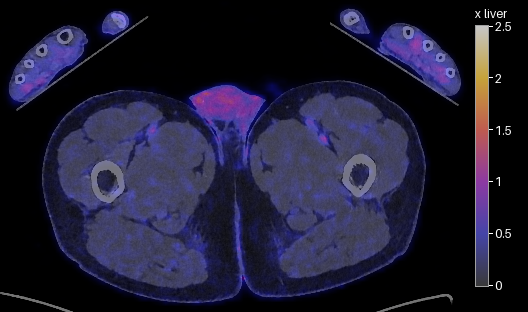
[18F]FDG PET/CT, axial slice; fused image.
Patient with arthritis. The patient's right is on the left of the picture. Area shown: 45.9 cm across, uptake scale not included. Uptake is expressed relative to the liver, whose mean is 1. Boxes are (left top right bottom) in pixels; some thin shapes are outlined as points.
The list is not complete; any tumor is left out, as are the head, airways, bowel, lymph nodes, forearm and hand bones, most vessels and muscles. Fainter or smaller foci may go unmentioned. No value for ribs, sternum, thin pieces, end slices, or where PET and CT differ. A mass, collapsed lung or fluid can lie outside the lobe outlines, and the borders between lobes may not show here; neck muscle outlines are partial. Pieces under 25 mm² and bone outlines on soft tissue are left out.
Level of the upper thighs, below the pelvic bones.
Left gluteus maximus, (286 208 383 273), about 0.2 x liver. The right gluteus maximus is at (89 215 202 284), about 0.2 x liver. Left femur (342 153 376 196): about 0.1 x liver. Right femur, (90 159 124 201), about 0.1 x liver.